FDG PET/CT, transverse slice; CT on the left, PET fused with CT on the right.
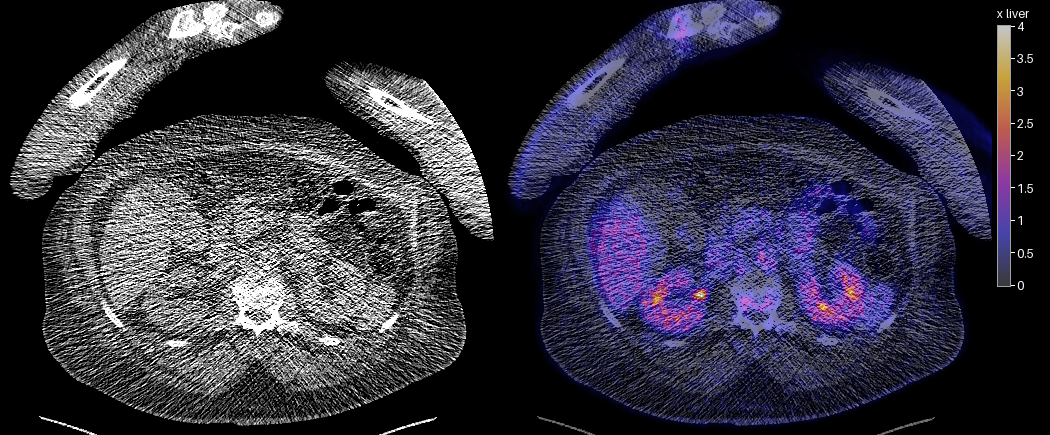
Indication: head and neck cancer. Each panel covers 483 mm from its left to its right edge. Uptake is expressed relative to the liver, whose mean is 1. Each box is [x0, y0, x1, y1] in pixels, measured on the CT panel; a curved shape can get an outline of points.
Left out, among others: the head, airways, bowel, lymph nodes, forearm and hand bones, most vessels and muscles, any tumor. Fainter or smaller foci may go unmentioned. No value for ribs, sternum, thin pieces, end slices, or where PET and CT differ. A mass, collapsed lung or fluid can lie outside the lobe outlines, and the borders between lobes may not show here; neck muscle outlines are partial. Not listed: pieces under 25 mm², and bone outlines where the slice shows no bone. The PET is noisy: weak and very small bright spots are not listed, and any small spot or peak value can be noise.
Abdomen.
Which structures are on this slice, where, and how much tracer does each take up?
[{"structure": "gallbladder", "location": "[158, 187, 207, 252]", "uptake": "mean uptake 0.3 times the liver's"}, {"structure": "left kidney", "location": "[298, 262, 363, 324]", "uptake": "mean uptake 1.6 times the liver's"}, {"structure": "right kidney", "location": "[141, 270, 208, 332]", "uptake": "mean uptake 1.6 times the liver's"}, {"structure": "liver", "location": "[100, 180, 176, 312]", "uptake": "here 0.9 times the whole liver's mean"}, {"structure": "pancreas", "location": "[231, 208, 259, 239]", "uptake": "mean uptake 0.7 times the liver's"}, {"structure": "spleen", "location": "[353, 282, 395, 332]", "uptake": "mean uptake 0.9 times the liver's"}, {"structure": "aorta", "location": "[255, 245, 279, 270]", "uptake": "mean uptake 1.1 times the liver's"}, {"structure": "inferior vena cava", "location": "[223, 251, 239, 266]"}, {"structure": "left deep back muscles", "location": "[264, 334, 343, 385]", "uptake": "mean uptake 0.2 times the liver's"}, {"structure": "right deep back muscles", "location": "[177, 335, 250, 388]", "uptake": "mean uptake 0.2 times the liver's"}, {"structure": "left psoas", "location": "[285, 295, 293, 313]"}, {"structure": "right psoas", "location": "[221, 290, 232, 311]"}, {"structure": "vertebra", "location": "[232, 280, 297, 333]", "uptake": "mean uptake 1.1 times the liver's"}, {"structure": "right ribs", "location": "[104, 304, 121, 327] and [167, 341, 185, 345]"}, {"structure": "left ribs", "location": "[380, 312, 398, 331] and [320, 337, 339, 344]"}]
Increased uptake in or close to the left kidney lies at [319, 303, 335, 314], [345, 275, 348, 281] and [347, 283, 360, 300]; brightest of these: peak uptake 3.5 times the liver's mean. Increased uptake in or close to the right kidney lies at [154, 286, 165, 305], [176, 315, 181, 321] and [196, 289, 207, 299]; brightest of these: peak above 4 times the liver's mean, the top of the scale.